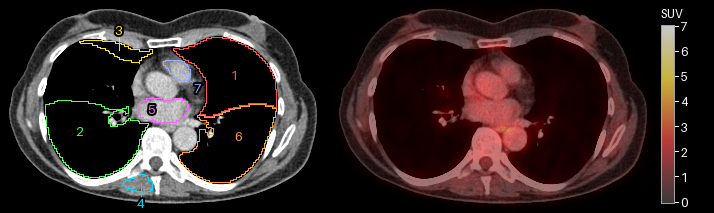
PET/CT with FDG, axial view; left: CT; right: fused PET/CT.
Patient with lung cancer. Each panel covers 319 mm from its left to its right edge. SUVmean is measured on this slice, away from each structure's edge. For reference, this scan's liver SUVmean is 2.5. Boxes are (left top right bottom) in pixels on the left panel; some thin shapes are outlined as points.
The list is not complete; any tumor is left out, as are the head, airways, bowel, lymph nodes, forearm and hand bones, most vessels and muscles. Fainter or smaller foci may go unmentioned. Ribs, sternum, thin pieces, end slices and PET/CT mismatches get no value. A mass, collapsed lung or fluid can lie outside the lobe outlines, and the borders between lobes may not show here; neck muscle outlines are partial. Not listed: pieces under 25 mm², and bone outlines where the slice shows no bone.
Chest.
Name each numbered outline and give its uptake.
1: upper lobe of the left lung, mean SUV 0.4, well below the liver
2: lower lobe of the right lung, mean SUV 0.5, well below the liver
3: upper lobe of the right lung
4: right paraspinal muscles, mean SUV 1.1
5: left atrium, mean SUV 2.0, below the liver
6: lower lobe of the left lung, mean SUV 0.5, well below the liver
7: right ventricle, mean SUV 1.6, below the liver
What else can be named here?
Middle lobe of the right lung: (45 43 138 108); mean SUV 0.5, well below the liver
Right atrium: (131 69 142 94)
Aorta: (145 71 176 97) and (173 126 196 151); mean SUV 2.1, below the liver
Left paraspinal muscles: (160 177 193 194); mean SUV 0.9
Left scapula: (273 125 294 155)
Sternum: (146 37 180 47)
Vertebrae (parts of two levels): outline 153,128 167,134 170,140 168,164 184,179 176,179 167,170 162,170 163,160 158,154 148,158 148,168 140,167 133,176 128,176 142,164 142,138 148,129 and (151 175 159 193)
Right ribs: (83 32 104 39) and (49 46 65 60) and (39 78 45 96) and (40 114 45 142) and outline 140,150 141,159 125,176 102,184 82,184 66,171 67,169 85,178 108,177 126,167
Left ribs: (225 34 253 47) and (270 64 279 82) and (277 98 282 114) and (263 131 275 157) and outline 172,153 188,172 200,180 213,185 235,185 225,190 213,190 196,184 185,178 173,164 170,158